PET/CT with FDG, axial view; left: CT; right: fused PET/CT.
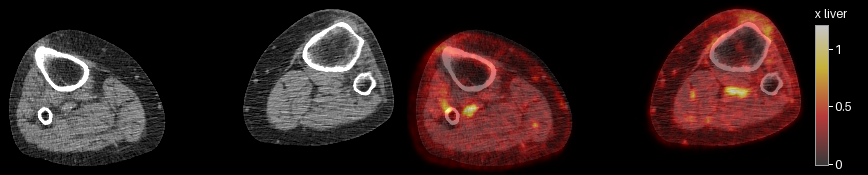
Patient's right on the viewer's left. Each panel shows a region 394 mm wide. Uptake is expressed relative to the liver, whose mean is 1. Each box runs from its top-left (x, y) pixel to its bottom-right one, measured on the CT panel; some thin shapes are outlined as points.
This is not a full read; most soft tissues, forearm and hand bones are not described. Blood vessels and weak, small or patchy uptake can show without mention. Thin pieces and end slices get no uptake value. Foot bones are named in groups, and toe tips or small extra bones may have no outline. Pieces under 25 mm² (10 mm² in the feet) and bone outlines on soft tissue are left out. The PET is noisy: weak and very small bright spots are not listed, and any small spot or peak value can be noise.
Lower legs.
| Structure | Location | Uptake |
|---|---|---|
| left fibula | (353, 73) to (375, 95) | mean uptake 0.1 times the liver's |
| right fibula | (38, 107) to (51, 124) | - |
| left tibia | (302, 22) to (363, 72) | mean uptake 0.1 times the liver's |
| right tibia | (35, 46) to (88, 91) | mean uptake 0.2 times the liver's |